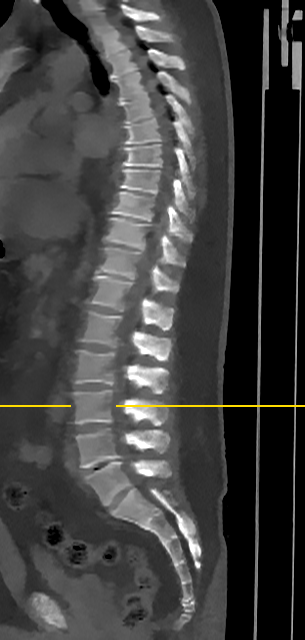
Sagittal CT along the spine; the yellow line, broken over the vertebra, marks the level of the next picture.
The line crosses the L3 vertebral body.
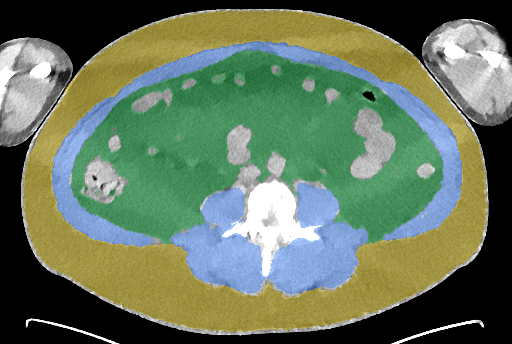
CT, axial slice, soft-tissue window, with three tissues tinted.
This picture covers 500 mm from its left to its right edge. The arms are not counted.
Body composition at L3:
Blue: skeletal muscle, 218 cm²
Yellow: subcutaneous fat, 419 cm²
Green: visceral fat, 378 cm²